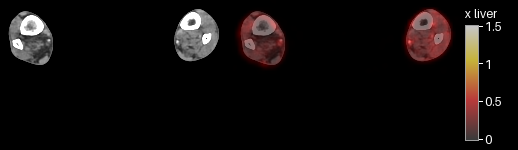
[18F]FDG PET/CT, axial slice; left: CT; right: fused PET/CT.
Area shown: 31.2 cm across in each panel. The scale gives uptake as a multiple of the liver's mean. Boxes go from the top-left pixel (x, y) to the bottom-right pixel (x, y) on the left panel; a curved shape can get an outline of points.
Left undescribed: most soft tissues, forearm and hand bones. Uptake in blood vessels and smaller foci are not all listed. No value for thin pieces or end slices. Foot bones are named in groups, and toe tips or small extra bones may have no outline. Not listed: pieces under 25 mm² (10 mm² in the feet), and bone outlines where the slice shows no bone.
The slice passes through the lower legs.
Left fibula at (202, 33) to (210, 43). Right fibula at (13, 39) to (22, 49). Left tibia (180, 12) to (200, 30): mean uptake 0.1 times the liver's. Right tibia (20, 15) to (43, 35): mean uptake 0.1 times the liver's.